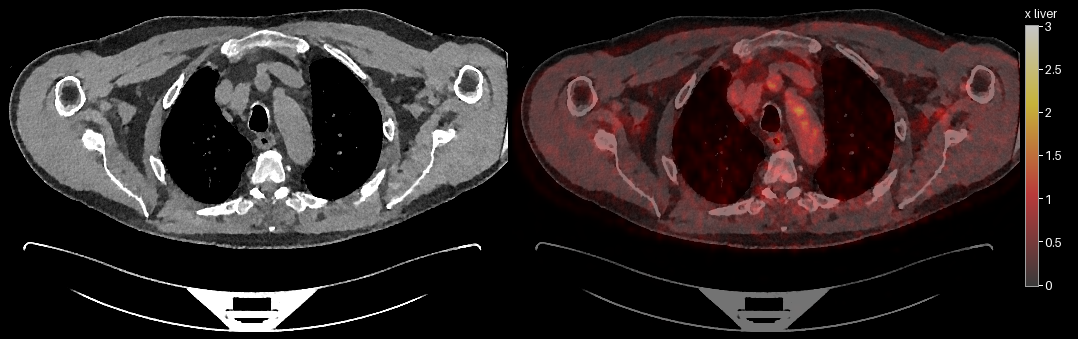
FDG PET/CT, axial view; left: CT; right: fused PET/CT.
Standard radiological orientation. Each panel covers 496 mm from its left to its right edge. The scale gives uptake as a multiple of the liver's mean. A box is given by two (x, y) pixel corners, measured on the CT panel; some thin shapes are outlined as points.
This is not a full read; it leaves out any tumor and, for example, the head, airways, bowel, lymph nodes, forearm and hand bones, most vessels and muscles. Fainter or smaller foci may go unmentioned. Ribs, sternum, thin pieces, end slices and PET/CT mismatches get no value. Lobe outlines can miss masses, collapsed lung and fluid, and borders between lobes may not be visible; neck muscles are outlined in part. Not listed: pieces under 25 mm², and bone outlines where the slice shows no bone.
The slice passes through the chest.
[{"structure": "upper lobe of the left lung", "location": "(304, 55)-(383, 200)", "uptake": "about 0.2 x liver"}, {"structure": "upper lobe of the right lung", "location": "(159, 64)-(251, 204)", "uptake": "about 0.2 x liver"}, {"structure": "aorta", "location": "(272, 93)-(314, 168)", "uptake": "about 0.9 x liver"}, {"structure": "left paraspinal muscles", "location": "(274, 204)-(309, 226)", "uptake": "about 0.5 x liver"}, {"structure": "right paraspinal muscles", "location": "(233, 204)-(266, 227)", "uptake": "about 0.3 x liver"}, {"structure": "left humerus", "location": "(455, 64)-(483, 102)", "uptake": "about 0.2 x liver"}, {"structure": "right humerus", "location": "(54, 75)-(84, 114)", "uptake": "about 0.3 x liver"}, {"structure": "left scapula", "location": "outline (438, 130) (451, 130) (454, 135) (446, 145) (438, 146) (434, 150) (431, 168) (416, 188) (393, 206) (387, 206) (395, 199) (402, 198) (426, 171) (432, 158) (433, 133)"}, {"structure": "right scapula", "location": "outline (85, 135) (101, 136) (108, 171) (132, 196) (144, 204) (147, 215) (133, 198) (111, 180) (102, 155) (86, 149) (83, 143)", "uptake": "about 0.4 x liver"}, {"structure": "sternum", "location": "(237, 30)-(293, 52)"}, {"structure": "vertebrae (parts of three levels)", "location": "(264, 151)-(276, 153) and (253, 154)-(284, 183) and (274, 187)-(287, 195) and (250, 188)-(263, 196) and (276, 193)-(286, 198) and (287, 199)-(304, 210) and (236, 201)-(252, 213)", "uptake": "about 0.6 x liver"}, {"structure": "right ribs", "location": "(163, 74)-(183, 107) and (150, 156)-(166, 184) and outline (249, 184) (248, 194) (236, 205) (234, 211) (216, 215) (197, 212) (206, 207) (231, 201) (244, 192)"}, {"structure": "left ribs", "location": "(325, 45)-(366, 78) and (384, 119)-(393, 139) and (356, 170)-(384, 203) and (291, 190)-(326, 207)"}]